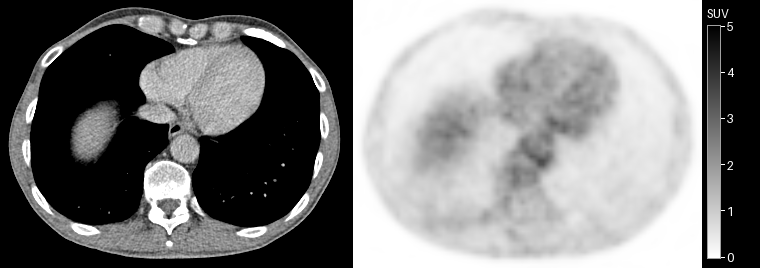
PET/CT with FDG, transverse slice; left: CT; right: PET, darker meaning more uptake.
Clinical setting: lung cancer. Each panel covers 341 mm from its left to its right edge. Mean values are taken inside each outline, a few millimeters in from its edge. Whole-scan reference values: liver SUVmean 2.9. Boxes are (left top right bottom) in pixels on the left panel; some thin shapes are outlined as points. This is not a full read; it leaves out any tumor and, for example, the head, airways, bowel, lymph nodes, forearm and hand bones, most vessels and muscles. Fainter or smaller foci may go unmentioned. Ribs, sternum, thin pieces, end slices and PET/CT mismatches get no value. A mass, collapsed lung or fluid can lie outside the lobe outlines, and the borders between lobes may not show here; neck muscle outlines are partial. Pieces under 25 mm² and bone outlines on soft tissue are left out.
The slice passes through the chest.
| Structure | Location | Uptake |
|---|---|---|
| liver | (83 129 88 139) | - |
| left lower lobe | (193 95 319 225) | SUVmean about 0.6, well below the liver |
| right lower lobe | (31 77 167 224) | SUVmean about 0.8, well below the liver |
| right middle lobe | (40 24 172 91) | SUVmean about 0.3, well below the liver |
| left upper lobe | (242 37 318 108) | SUVmean about 0.3, well below the liver |
| myocardium | outline 236,46 253,49 264,60 269,77 266,97 255,116 241,127 224,134 206,133 191,116 190,95 214,61 | SUVmean about 1.8, below the liver |
| right atrium | (142 74 173 102) | SUVmean about 2.1, below the liver |
| left ventricle | (202 54 259 122) | SUVmean about 2.0, below the liver |
| right ventricle | (151 43 235 100) | SUVmean about 1.8, below the liver |
| aorta | (171 135 199 162) | SUVmean about 2.5, similar to the liver |
| inferior vena cava | (140 105 175 122) | SUVmean about 1.9, below the liver |
| left deep back muscles | (174 223 233 248) | SUVmean about 0.9 |
| right deep back muscles | (110 225 164 248) | SUVmean about 0.9 |
| vertebrae (parts of two levels) | (143 161 189 214) and (150 203 162 214) and (150 214 187 233) | SUVmean about 2.2 |
| right ribs | (42 48 61 67) and (26 98 36 122) and (23 141 30 165) and (33 188 52 213) and (73 225 98 234) | - |
| left ribs | (276 38 284 47) and (310 69 324 91) and (320 115 327 137) and (314 154 321 177) and (285 194 307 221) and (191 198 200 213) and (237 228 264 236) | - |